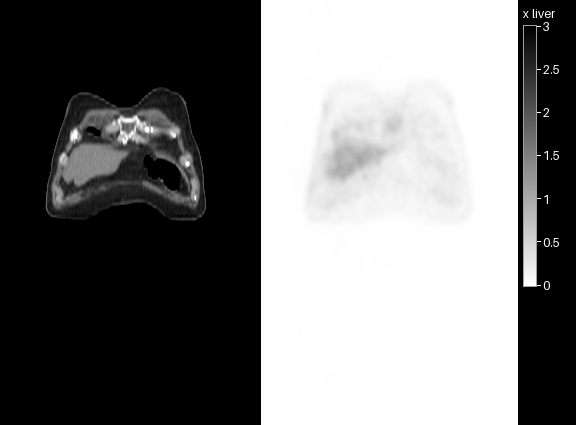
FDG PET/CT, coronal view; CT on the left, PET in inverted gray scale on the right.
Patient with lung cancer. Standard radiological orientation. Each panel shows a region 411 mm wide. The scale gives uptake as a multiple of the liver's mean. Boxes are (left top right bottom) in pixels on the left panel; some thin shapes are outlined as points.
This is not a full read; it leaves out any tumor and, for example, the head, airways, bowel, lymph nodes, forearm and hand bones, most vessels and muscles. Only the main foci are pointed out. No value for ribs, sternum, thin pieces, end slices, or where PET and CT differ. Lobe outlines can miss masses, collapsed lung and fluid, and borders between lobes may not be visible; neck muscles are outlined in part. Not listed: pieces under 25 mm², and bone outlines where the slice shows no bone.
The plane lies in the front part of the trunk.
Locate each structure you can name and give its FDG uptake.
Liver, (64 144 123 186), mean uptake on this slice 0.8 times the whole liver's mean. Right middle lobe: (89 128 98 133). Sternum at (118 116 137 143). Right rib: (70 131 74 140).